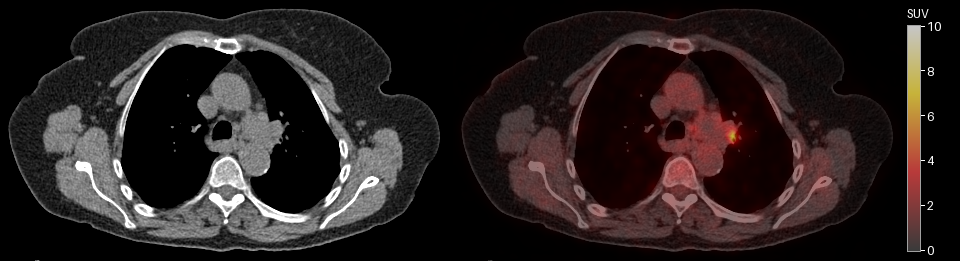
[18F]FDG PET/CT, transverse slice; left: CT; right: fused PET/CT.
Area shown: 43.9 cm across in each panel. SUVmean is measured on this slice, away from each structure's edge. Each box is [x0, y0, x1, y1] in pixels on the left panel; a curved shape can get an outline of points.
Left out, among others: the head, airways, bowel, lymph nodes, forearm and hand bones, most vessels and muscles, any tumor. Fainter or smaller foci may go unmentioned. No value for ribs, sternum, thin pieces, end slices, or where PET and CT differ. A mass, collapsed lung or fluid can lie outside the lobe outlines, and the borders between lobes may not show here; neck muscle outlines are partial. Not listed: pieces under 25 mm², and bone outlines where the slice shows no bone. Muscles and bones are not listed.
Chest.
Structures:
Left lower lobe: [252, 167, 329, 211]; SUVmean 0.6
Left upper lobe: [238, 50, 338, 184]; SUVmean 0.5
Right upper lobe: [122, 45, 229, 206]; SUVmean 0.5
Aorta: [212, 73, 249, 111] and [239, 144, 269, 175]; SUVmean 1.8
Pulmonary artery: [242, 115, 272, 147]; SUVmean 1.6
There is a focus of increased uptake in the chest, left of the midline, next to the left upper lobe and the pulmonary artery (peak SUV 7.2 in this picture), at [274, 127, 285, 143].